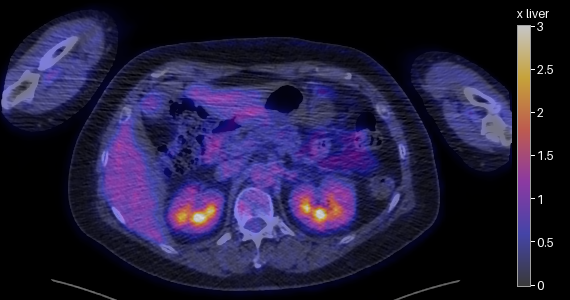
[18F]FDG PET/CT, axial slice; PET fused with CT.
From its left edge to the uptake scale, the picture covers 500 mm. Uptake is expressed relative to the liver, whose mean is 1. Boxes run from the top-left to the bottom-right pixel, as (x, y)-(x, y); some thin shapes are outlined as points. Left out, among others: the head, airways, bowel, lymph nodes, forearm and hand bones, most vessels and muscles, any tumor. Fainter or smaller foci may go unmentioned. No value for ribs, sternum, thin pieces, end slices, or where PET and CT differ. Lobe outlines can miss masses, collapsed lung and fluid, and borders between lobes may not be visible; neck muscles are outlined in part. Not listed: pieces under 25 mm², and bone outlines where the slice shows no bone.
The slice passes through the abdomen.
On this slice:
Left adrenal: (285, 168)-(301, 180)
Gallbladder: (141, 88)-(165, 124); about 0.8 x liver
Left kidney: (288, 177)-(354, 229); about 1.5 x liver
Right kidney: (170, 190)-(223, 233); about 1.7 x liver
Liver: (106, 107)-(175, 244) and (155, 81)-(283, 124); mean uptake on this slice 0.8 times the whole liver's mean
Pancreas: (224, 127)-(301, 161); about 0.6 x liver
Stomach with its contents: (229, 82)-(337, 130); about 0.3 x liver
Aorta: (250, 164)-(277, 187); about 0.9 x liver
IVC: (215, 161)-(241, 180); about 0.8 x liver
Portal or splenic vein: (230, 141)-(249, 153) and (279, 150)-(286, 156)
Left paraspinal muscles: (263, 239)-(330, 268); about 0.3 x liver
Right paraspinal muscles: (189, 243)-(253, 271); about 0.3 x liver
Left humerus: (487, 133)-(498, 141)
Vertebra: (234, 188)-(276, 247) and (254, 260)-(259, 267); about 0.8 x liver
Right ribs: (120, 108)-(130, 121) and (101, 151)-(106, 165) and (112, 206)-(123, 222) and (217, 233)-(230, 244) and (160, 245)-(176, 253)
Left ribs: (377, 106)-(388, 116) and (398, 145)-(405, 158) and (388, 194)-(399, 211) and (277, 218)-(293, 235) and (340, 236)-(354, 242)
On PET there is increased uptake at (301, 201)-(310, 213), (312, 208)-(326, 221) and (334, 206)-(338, 213), in or next to the left kidney (highest among them: peak above the display maximum of 3 x liver). Increased uptake in or close to the right kidney lies at (178, 211)-(186, 221) and (190, 206)-(214, 224); highest among them: peak above the display maximum of 3 x liver.